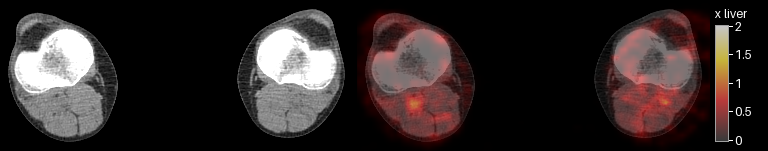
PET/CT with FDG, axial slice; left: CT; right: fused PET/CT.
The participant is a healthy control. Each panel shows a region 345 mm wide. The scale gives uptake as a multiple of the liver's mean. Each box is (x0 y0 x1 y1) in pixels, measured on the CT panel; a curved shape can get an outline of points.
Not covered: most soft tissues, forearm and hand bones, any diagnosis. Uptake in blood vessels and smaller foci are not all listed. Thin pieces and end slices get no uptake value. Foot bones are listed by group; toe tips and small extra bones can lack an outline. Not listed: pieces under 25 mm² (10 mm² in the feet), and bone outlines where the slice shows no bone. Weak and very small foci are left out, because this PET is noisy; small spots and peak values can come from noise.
Level of the knees.
Outlined structures:
Left tibia: (257 28 335 89); about 0.1 x liver
Right tibia: (14 29 93 93); about 0.1 x liver